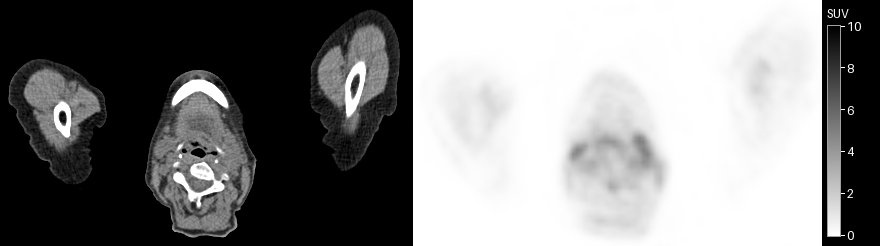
18F-FDG PET/CT, axial view; CT on the left, PET in inverted gray scale on the right.
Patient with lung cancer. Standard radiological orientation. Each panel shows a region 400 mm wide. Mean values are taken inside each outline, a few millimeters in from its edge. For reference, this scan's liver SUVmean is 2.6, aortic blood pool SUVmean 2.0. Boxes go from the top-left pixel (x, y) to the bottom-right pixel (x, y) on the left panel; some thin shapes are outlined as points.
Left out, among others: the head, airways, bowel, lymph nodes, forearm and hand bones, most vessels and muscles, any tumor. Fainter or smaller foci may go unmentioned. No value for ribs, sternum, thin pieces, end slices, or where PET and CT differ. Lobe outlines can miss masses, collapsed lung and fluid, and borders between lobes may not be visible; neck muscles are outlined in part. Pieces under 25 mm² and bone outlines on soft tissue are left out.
Level of the middle cervical spine.
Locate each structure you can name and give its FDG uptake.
The left humerus is at (345, 62) to (364, 115), SUVmean 1.0. The right humerus is at (54, 101) to (70, 137), SUVmean 0.6. The cervical vertebra is at outline (201, 162) (211, 168) (216, 181) (220, 181) (224, 173) (228, 178) (220, 181) (223, 189) (202, 195) (198, 206) (190, 200) (186, 187) (173, 176) (180, 173) (195, 193) (205, 191) (215, 183) (213, 179) (199, 178) (190, 172) (193, 164), SUVmean 1.9.
A focus of increased uptake lies at the level of the middle of the neck, left of the midline, in front of the spine, at (220, 135) to (238, 166); peak SUV 4.9 in this picture. A focus of increased uptake lies at the level of the middle of the neck, right of the midline, in front of the spine, at (158, 145) to (172, 159); peak SUV 4.7 in this picture. A focus of increased uptake lies at the level of the middle of the neck, near the midline, in front of the spine, at (185, 137) to (205, 146); peak SUV 4.0 in this picture.